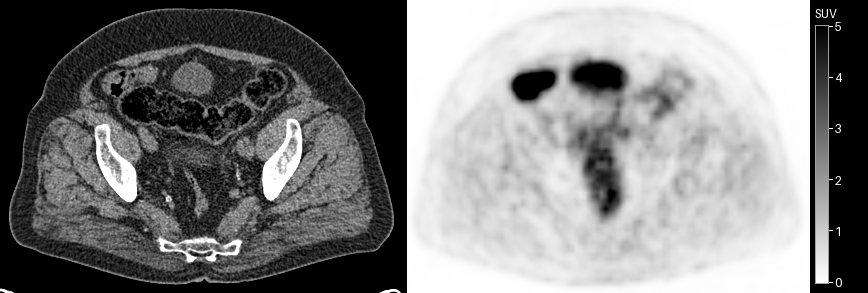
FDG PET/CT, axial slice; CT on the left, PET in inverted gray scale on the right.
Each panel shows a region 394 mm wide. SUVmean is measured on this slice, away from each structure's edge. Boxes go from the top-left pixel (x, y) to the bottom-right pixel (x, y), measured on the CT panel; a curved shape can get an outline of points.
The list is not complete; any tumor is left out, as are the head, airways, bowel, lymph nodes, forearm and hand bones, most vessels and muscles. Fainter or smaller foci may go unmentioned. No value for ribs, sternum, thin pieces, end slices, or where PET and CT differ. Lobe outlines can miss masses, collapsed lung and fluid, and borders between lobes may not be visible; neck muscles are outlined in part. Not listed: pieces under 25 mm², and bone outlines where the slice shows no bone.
Pelvis.
On this slice:
Left external iliac artery: (247, 136) to (253, 157)
Right external iliac artery: (137, 126) to (148, 139)
Left external iliac vein: (237, 138) to (248, 155)
Right iliac vein: (143, 135) to (156, 151)
Left gluteus maximus: (240, 203) to (368, 265); mean SUV 0.8
Right gluteus maximus: (35, 203) to (160, 265); mean SUV 0.7
Left gluteus medius: (278, 123) to (359, 211); mean SUV 1.1
Right gluteus medius: (43, 143) to (89, 208); mean SUV 1.0
Left gluteus minimus: outline (315, 123) (328, 126) (322, 152) (307, 177) (291, 189) (289, 183) (308, 149) (306, 132); mean SUV 0.9
Right gluteus minimus: (67, 129) to (111, 194); mean SUV 0.9
Left iliopsoas muscle: outline (300, 101) (307, 103) (310, 112) (302, 119) (288, 119) (276, 149) (266, 157) (258, 154) (255, 141) (260, 130) (281, 110); mean SUV 0.9
Right iliopsoas muscle: (86, 113) to (139, 160); mean SUV 1.0
Left iliac bone: (263, 118) to (300, 199); mean SUV 1.3
Right iliac bone: (95, 124) to (136, 200); mean SUV 1.1
Sacrum: (158, 238) to (240, 262); mean SUV 1.0
There is increased uptake at (165, 62) to (215, 89), (105, 70) to (147, 99), (189, 171) to (209, 211) and (180, 149) to (204, 170) (brightest of these: peak above the display maximum of SUV 5).